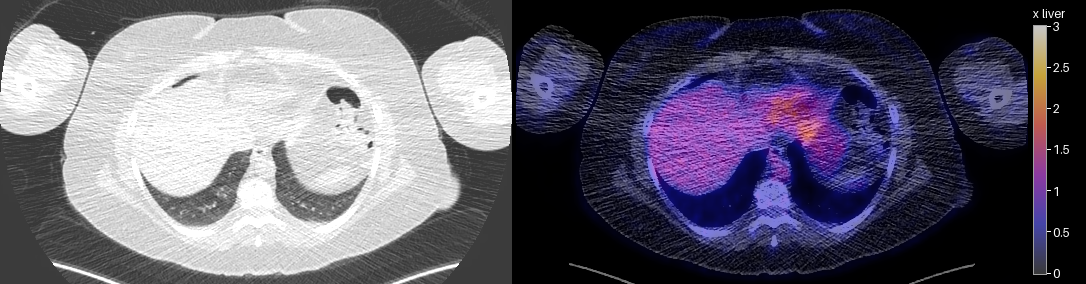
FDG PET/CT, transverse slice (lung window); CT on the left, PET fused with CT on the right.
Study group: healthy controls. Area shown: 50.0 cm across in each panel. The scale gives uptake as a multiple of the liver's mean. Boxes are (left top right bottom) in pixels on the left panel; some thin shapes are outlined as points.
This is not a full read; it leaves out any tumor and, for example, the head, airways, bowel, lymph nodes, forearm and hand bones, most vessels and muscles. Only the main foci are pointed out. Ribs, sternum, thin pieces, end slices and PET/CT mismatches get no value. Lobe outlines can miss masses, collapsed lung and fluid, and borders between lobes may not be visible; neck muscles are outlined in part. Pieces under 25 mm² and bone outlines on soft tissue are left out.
Level of the lung bases and upper abdomen.
| Structure | Location | Uptake |
|---|---|---|
| liver | (135 82 238 190) | here 1.1 times the whole liver's mean |
| left lower lobe | (273 148 367 222) | mean uptake 0.3 times the liver's |
| right lower lobe | (141 151 251 227) | mean uptake 0.4 times the liver's |
| right middle lobe | (172 74 198 88) | - |
| aorta | (258 159 273 176) | - |
| inferior vena cava | (232 133 254 150) | mean uptake 0.8 times the liver's |
| left deep back muscles | (263 226 303 245) | mean uptake 0.3 times the liver's |
| right deep back muscles | (214 226 254 246) | mean uptake 0.3 times the liver's |
| left humerus | (472 88 495 109) | mean uptake 0.2 times the liver's |
| right humerus | (14 74 37 98) | mean uptake 0.4 times the liver's |
| vertebrae (parts of two levels) | (240 181 271 208) and (234 215 283 229) and (255 237 260 245) | - |
| right ribs | (154 76 173 89) and (127 113 136 132) and (132 160 140 185) and (174 226 213 236) | - |
| left ribs | (340 72 356 83) and (372 106 380 122) and (372 150 379 172) and (314 206 356 232) | - |